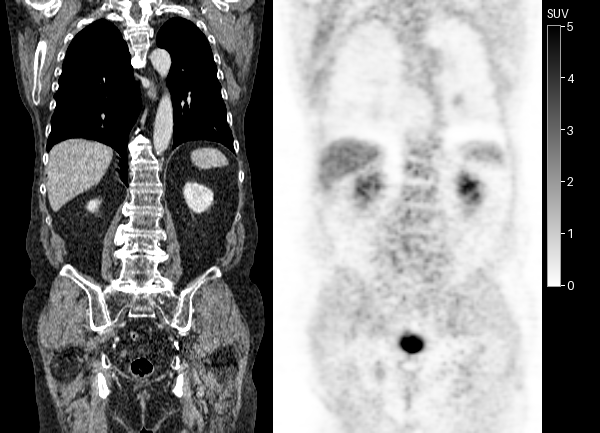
[18F]FDG PET/CT, coronal view; CT on the left, PET in inverted gray scale on the right.
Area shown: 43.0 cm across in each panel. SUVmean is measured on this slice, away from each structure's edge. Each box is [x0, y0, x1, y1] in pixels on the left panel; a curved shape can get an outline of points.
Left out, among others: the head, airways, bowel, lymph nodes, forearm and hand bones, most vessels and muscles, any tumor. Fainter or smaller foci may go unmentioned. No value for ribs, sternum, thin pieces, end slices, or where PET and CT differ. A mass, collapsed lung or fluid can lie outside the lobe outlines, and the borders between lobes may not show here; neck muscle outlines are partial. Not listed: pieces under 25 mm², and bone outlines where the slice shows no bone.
The plane lies in the back part of the trunk.
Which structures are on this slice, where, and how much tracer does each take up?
Left kidney, [183, 182, 212, 211], SUVmean 2.8. Right kidney at [87, 199, 98, 209]. The liver is at [46, 139, 112, 211], SUVmean 1.8. Left lower lobe [169, 73, 233, 151]: SUVmean 0.3. Right lower lobe [47, 45, 139, 185]: SUVmean 0.3. Left upper lobe, [157, 19, 216, 78], SUVmean 0.3. Right upper lobe, [64, 21, 125, 63], SUVmean 0.4. Spleen [192, 148, 227, 168]: SUVmean 1.2. Aorta, [150, 49, 172, 153], SUVmean 1.1. Left gluteus maximus at [235, 337, 246, 361] and [217, 390, 228, 415]. Right gluteus maximus [61, 381, 89, 432] and [40, 330, 51, 357]: SUVmean 0.9. The left gluteus medius is at [195, 279, 245, 346], SUVmean 0.8. The right gluteus medius is at [40, 276, 83, 344], SUVmean 0.9. Left psoas, [164, 212, 179, 275], SUVmean 1.0. Right psoas [102, 210, 118, 273]: SUVmean 1.0. Left ilium outline 210,266 216,266 220,275 212,276 194,291 191,296 189,329 185,333 180,333 173,325 174,315 180,303 180,292 202,276: SUVmean 1.2. The left ischium is at [173, 373, 182, 396], SUVmean 0.6. Left hip bone: [171, 356, 180, 370]. Right ilium outline 64,264 70,264 77,274 100,287 100,299 108,321 108,325 100,333 94,331 90,325 87,292 69,276 61,275 60,272: SUVmean 1.1. Right ischium, [97, 373, 108, 396], SUVmean 0.4. Right hip bone: [101, 356, 109, 368]. The sacrum is at [101, 281, 179, 325], SUVmean 0.9. The left humerus is at [223, 0, 239, 3]. Right humerus [25, 0, 56, 8]: SUVmean 1.0. Left scapula, [212, 0, 228, 10], SUVmean 0.8. Right scapula, [32, 41, 45, 102] and [43, 0, 60, 16], SUVmean 1.2. Vertebrae (parts of 13 levels) [109, 0, 130, 12] and [138, 0, 161, 10] and outline 154,7 156,7 155,10 147,17 147,29 127,31 127,22 122,13 128,11 128,16 133,23 139,24 142,18 142,11 148,11 149,9 152,11 and [129, 32, 148, 48] and [134, 47, 147, 63] and [134, 64, 144, 68] and [137, 135, 148, 143] and [131, 146, 157, 164] and [129, 167, 161, 185] and [129, 189, 161, 209] and [124, 212, 161, 231] and [122, 234, 159, 254] and [119, 253, 159, 273] and [113, 274, 170, 286]: SUVmean 1.4. Right ribs: [102, 4, 108, 8] and [107, 13, 121, 20] and [78, 19, 92, 27] and [124, 32, 126, 38] and [64, 34, 72, 42] and [57, 52, 63, 61] and [54, 67, 60, 76] and [52, 82, 57, 91] and [50, 99, 55, 110] and [45, 124, 50, 136] and [43, 154, 47, 164] and [40, 184, 44, 192] and [46, 216, 49, 224]. The left ribs are at [156, 4, 187, 14] and [196, 21, 205, 29] and [149, 30, 152, 35] and [207, 36, 214, 44] and [214, 54, 219, 63] and [217, 69, 222, 80] and [221, 90, 226, 98] and [227, 112, 231, 125] and [233, 141, 238, 153] and [239, 171, 242, 181] and [235, 212, 239, 220].
On PET there is increased uptake at [189, 182, 200, 192], in or next to the left kidney (peak SUV 4.8 in this picture).
There is increased uptake at [127, 336, 148, 351] (peak above SUV 5, the top of the scale).